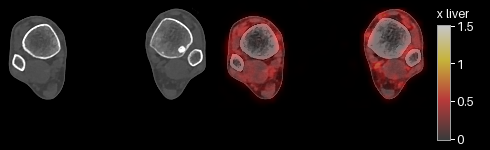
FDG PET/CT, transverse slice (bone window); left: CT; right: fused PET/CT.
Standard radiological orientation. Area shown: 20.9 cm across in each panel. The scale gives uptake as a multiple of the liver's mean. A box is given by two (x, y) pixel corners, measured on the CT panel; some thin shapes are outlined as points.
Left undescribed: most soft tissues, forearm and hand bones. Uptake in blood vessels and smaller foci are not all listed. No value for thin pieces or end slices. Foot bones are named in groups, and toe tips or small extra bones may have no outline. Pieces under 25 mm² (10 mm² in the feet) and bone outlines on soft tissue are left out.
Lower legs.
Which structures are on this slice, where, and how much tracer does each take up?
| Structure | Location | Uptake |
|---|---|---|
| left fibula | (188, 49)-(204, 66) | - |
| right fibula | (13, 53)-(25, 71) | - |
| left tibia | (149, 18)-(193, 59) | mean uptake 0.1 times the liver's |
| right tibia | (22, 23)-(61, 59) | mean uptake 0.1 times the liver's |